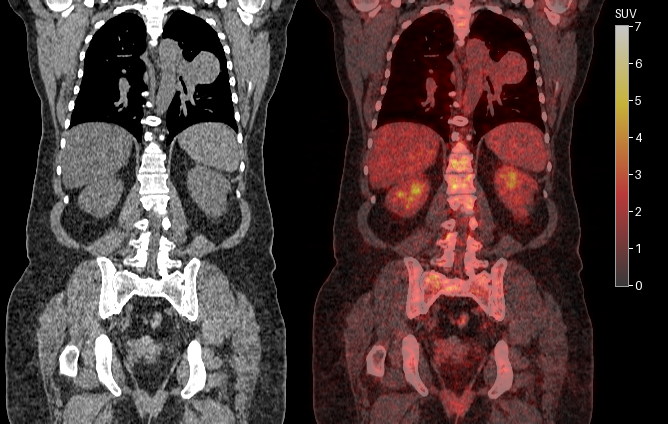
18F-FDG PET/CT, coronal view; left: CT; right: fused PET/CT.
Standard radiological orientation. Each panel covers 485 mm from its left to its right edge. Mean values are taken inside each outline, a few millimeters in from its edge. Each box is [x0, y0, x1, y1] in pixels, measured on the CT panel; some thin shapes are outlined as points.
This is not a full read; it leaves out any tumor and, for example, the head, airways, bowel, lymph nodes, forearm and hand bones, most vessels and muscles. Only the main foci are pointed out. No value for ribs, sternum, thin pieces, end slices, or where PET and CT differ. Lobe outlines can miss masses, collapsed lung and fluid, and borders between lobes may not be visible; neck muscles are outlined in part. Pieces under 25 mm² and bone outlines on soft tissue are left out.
The plane lies in the back part of the trunk.
| Structure | Location | Uptake |
|---|---|---|
| left kidney | [187, 165, 229, 215] | SUVmean 2.3, above the liver |
| right kidney | [77, 176, 123, 217] | SUVmean 2.6, above the liver |
| liver | [62, 122, 131, 188] | SUVmean 2.0 |
| left lower lobe | [166, 83, 237, 143] | SUVmean 0.7, well below the liver |
| right lower lobe | [69, 62, 145, 140] | SUVmean 0.5, well below the liver |
| left upper lobe | outline 176,11 184,11 188,15 197,17 208,24 212,31 217,34 218,42 222,47 225,58 229,85 215,83 222,69 214,53 201,48 192,56 192,59 186,59 183,55 183,49 180,48 177,40 172,37 163,37 166,23 | SUVmean 0.4, well below the liver |
| right upper lobe | [83, 13, 144, 76] | SUVmean 0.5, well below the liver |
| spleen | [178, 124, 238, 172] | SUVmean 1.8, similar to the liver |
| aorta | [155, 39, 178, 115] | SUVmean 1.4, below the liver |
| left gluteus maximus | [233, 300, 257, 408] | SUVmean 0.6 |
| right gluteus maximus | [40, 293, 62, 357] | SUVmean 0.7 |
| left gluteus medius | [198, 263, 242, 340] | SUVmean 0.7 |
| right gluteus medius | [65, 259, 99, 329] | SUVmean 0.7 |
| left psoas | [168, 184, 186, 239] | SUVmean 0.8 |
| right psoas | [119, 182, 137, 224] | SUVmean 0.9 |
| left hip bone | [180, 340, 204, 399] | SUVmean 1.5 |
| left ilium | [182, 257, 200, 320] | SUVmean 2.0 |
| right hip bone | [94, 334, 120, 395] | SUVmean 1.7 |
| right ilium | [96, 257, 116, 318] | SUVmean 2.0 |
| sacrum | [112, 270, 184, 312] | SUVmean 2.4 |
| left clavicle | [205, 0, 212, 3] | - |
| right clavicle | [101, 0, 106, 1] | - |
| right femur | [59, 345, 78, 376] | SUVmean 1.2 |
| left humerus | [238, 0, 264, 14] | SUVmean 0.8 |
| right humerus | [46, 0, 71, 12] | SUVmean 1.0 |
| left scapula | [237, 6, 251, 25] and [218, 0, 225, 8] | SUVmean 1.6 |
| right scapula | [61, 6, 72, 18] and [84, 0, 92, 7] | - |
| vertebrae (parts of 11 levels) | [146, 0, 163, 5] and [144, 4, 163, 18] and [146, 19, 161, 31] and [149, 32, 158, 42] and [145, 144, 159, 151] and [140, 154, 165, 170] and [138, 174, 167, 192] and [140, 195, 167, 213] and [162, 218, 170, 228] and [136, 220, 147, 228] and [129, 233, 150, 249] and [159, 236, 173, 250] and [124, 250, 145, 265] and [157, 250, 179, 267] | SUVmean 2.8 |
| right ribs | [133, 4, 141, 12] and [113, 6, 128, 12] and [95, 21, 103, 27] and [85, 36, 90, 42] and [79, 53, 84, 59] and [77, 69, 81, 76] and [74, 86, 78, 93] and [68, 101, 73, 110] and [65, 120, 68, 128] and [60, 139, 64, 147] and [57, 165, 59, 173] and [63, 195, 66, 202] | - |
| left ribs | [165, 8, 170, 12] and [182, 8, 194, 12] and [206, 19, 214, 25] and [218, 34, 223, 38] and [224, 47, 229, 53] and [227, 62, 231, 68] and [230, 77, 234, 85] and [232, 94, 236, 102] and [235, 113, 238, 121] and [238, 133, 241, 143] and [241, 161, 243, 170] and [236, 189, 239, 196] | - |
On PET there is increased uptake at [203, 173, 206, 177], in or next to the left kidney (peak SUV 4.6 in this picture). Increased uptake in or close to the right kidney lies at [105, 186, 112, 192]; peak SUV 4.9 in this picture.